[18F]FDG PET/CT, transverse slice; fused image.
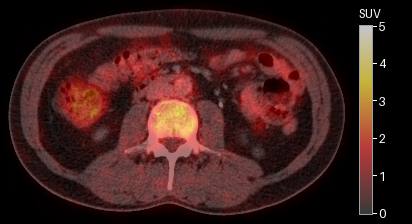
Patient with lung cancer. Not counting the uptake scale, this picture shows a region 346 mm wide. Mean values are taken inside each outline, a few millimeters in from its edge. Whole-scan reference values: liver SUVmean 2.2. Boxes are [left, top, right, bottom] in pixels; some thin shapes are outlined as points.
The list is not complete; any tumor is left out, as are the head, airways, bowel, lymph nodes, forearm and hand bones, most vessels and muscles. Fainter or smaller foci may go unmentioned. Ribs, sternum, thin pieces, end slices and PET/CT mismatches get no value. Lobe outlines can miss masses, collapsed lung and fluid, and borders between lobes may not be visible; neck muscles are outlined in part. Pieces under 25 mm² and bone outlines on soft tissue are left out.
The slice passes through the abdomen.
| Structure | Location | Uptake |
|---|---|---|
| right kidney | [95, 129, 105, 139] | - |
| aorta | [174, 77, 191, 94] | SUVmean 1.5, below the liver |
| inferior vena cava | [146, 83, 173, 99] | SUVmean 1.4, below the liver |
| left deep back muscles | [177, 157, 248, 202] | SUVmean 0.6 |
| right deep back muscles | [89, 157, 166, 199] | SUVmean 0.7 |
| left psoas | [197, 101, 223, 145] | SUVmean 0.7 |
| right psoas | [120, 103, 146, 142] | SUVmean 0.7 |
| vertebra | outline 167,100 182,101 193,108 197,118 194,139 208,149 194,151 191,148 186,156 180,154 174,160 171,188 167,188 169,160 166,156 157,156 153,150 145,148 126,151 149,139 149,115 154,106 | SUVmean 2.7 |